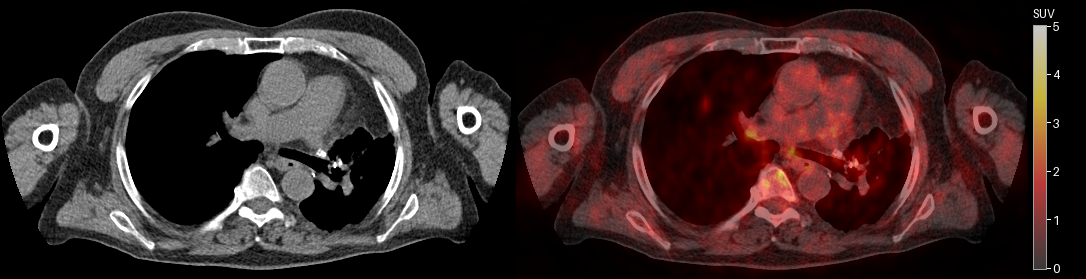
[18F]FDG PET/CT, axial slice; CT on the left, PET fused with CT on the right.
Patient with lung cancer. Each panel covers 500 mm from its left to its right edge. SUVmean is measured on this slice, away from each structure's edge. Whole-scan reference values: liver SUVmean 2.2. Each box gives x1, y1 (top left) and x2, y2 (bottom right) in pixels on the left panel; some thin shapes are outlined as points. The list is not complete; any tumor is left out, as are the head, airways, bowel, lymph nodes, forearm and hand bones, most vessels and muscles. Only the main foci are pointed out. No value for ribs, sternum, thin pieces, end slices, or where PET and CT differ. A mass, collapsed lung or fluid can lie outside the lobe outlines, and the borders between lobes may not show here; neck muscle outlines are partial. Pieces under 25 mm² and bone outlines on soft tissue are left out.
Thoracic level.
On this slice:
Left lower lobe: x1=300 y1=182 x2=379 y2=230; SUVmean about 0.6, well below the liver
Right lower lobe: x1=127 y1=148 x2=256 y2=224; SUVmean about 0.6, well below the liver
Left upper lobe: x1=331 y1=128 x2=394 y2=196; SUVmean about 0.8, well below the liver
Right upper lobe: x1=126 y1=51 x2=279 y2=167; SUVmean about 0.5, well below the liver
Aorta: x1=261 y1=60 x2=305 y2=106 and x1=281 y1=168 x2=314 y2=199; SUVmean about 1.2, below the liver
Pulmonary artery: x1=252 y1=77 x2=340 y2=147; SUVmean about 1.2, below the liver
Left deep back muscles: x1=266 y1=222 x2=302 y2=246; SUVmean about 0.6
Right deep back muscles: x1=218 y1=220 x2=253 y2=244; SUVmean about 0.6
Left humerus: x1=457 y1=106 x2=480 y2=133; SUVmean about 0.9
Right humerus: x1=32 y1=124 x2=58 y2=150; SUVmean about 0.7
Left scapula: outline 413,194 418,202 415,212 409,218 399,221 382,241 377,241 377,236 389,230; SUVmean about 1.0
Right scapula: outline 113,211 122,212 134,228 153,243 153,246 148,247 135,235 121,229 110,216; SUVmean about 1.1
Sternum: x1=243 y1=38 x2=286 y2=53
Vertebra: x1=241 y1=167 x2=277 y2=201 and x1=238 y1=210 x2=283 y2=226 and x1=284 y1=217 x2=294 y2=226; SUVmean about 2.0
Right ribs: x1=186 y1=43 x2=196 y2=50 and x1=126 y1=76 x2=148 y2=107 and outline 118,147 122,148 125,156 140,206 146,215 150,216 144,215 124,186 118,167 and outline 236,190 241,199 238,207 224,218 219,227 206,227 231,205
Left ribs: x1=316 y1=41 x2=345 y2=59 and outline 374,80 379,83 390,100 396,114 396,130 392,127 385,108 381,104 and outline 398,150 402,153 399,181 387,203 378,213 383,206 383,197 394,172